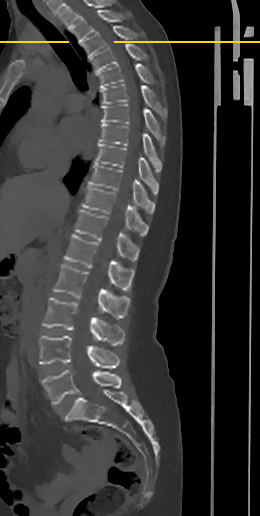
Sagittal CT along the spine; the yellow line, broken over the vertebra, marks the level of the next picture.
The line runs through the body of T3.
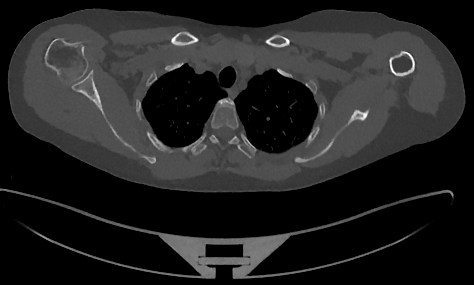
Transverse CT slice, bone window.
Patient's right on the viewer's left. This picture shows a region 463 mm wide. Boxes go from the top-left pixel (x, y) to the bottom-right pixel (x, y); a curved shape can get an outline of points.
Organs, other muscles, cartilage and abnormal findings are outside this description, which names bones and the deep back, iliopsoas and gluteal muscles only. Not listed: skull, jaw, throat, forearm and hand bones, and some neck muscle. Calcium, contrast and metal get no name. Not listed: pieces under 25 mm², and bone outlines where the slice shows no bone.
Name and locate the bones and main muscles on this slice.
| Structure | Location |
|---|---|
| part of T2 | (220, 99) to (232, 103) |
| T3 vertebra | (210, 102) to (239, 129) |
| part of T4 | (229, 136) to (252, 158) and (192, 143) to (208, 155) and (210, 134) to (217, 144) |
| left 1st rib | (277, 68) to (291, 76) |
| left 2nd rib | (305, 82) to (316, 93) |
| left 3rd rib | (320, 103) to (324, 117) |
| left 4th rib | (241, 135) to (257, 151) and (306, 126) to (319, 145) |
| right 1st rib | (165, 63) to (182, 70) |
| right 2nd rib | (146, 72) to (156, 85) |
| right 3rd rib | (135, 100) to (141, 119) |
| right 4th rib | (146, 131) to (171, 151) and (176, 135) to (205, 151) |
| left clavicle | (264, 34) to (289, 46) |
| right clavicle | (170, 31) to (200, 44) |
| left humerus | (390, 51) to (415, 75) |
| right humerus | (45, 37) to (88, 83) |
| left scapula | outline (356, 110) (368, 111) (368, 115) (363, 121) (353, 122) (346, 127) (323, 155) (306, 162) (296, 161) (296, 157) (308, 159) (320, 153) (346, 126) |
| right scapula | outline (91, 70) (103, 113) (117, 135) (138, 153) (154, 157) (156, 161) (149, 162) (124, 146) (91, 100) (72, 89) (75, 80) |
| left deep back muscles | (225, 149) to (250, 167) |
| right deep back muscles | (194, 148) to (218, 165) |